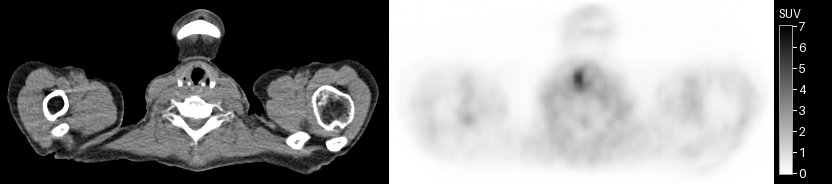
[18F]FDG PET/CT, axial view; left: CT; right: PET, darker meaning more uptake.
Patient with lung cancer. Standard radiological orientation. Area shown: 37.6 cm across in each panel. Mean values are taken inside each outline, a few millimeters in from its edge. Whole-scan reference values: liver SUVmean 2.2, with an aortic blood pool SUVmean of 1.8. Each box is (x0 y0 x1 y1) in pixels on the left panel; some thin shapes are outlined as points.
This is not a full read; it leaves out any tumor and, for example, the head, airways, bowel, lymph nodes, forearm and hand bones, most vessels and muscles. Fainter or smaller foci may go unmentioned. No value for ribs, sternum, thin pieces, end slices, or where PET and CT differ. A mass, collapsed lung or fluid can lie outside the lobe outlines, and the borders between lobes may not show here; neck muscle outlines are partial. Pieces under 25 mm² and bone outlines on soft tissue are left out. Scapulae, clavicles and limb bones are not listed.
Level of the lower cervical spine.
The left deep back muscles (part) are at (202 134 226 155), SUVmean 1.5. The right deep back muscles (part) are at (159 131 186 152), SUVmean 1.6. Cervical vertebrae (parts of two levels) (168 97 220 117) and outline 229,112 233,115 230,119 223,120 199,137 192,137 184,128 163,117 166,113 179,116 189,129 196,132 214,116: SUVmean 1.4.
A focus of increased uptake lies at the level of the lower neck, near the midline, in front of the spine, at (183 69 200 91); peak SUV 5.3 in this picture.